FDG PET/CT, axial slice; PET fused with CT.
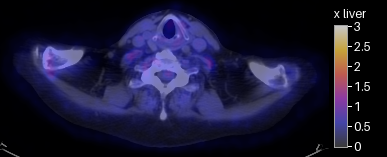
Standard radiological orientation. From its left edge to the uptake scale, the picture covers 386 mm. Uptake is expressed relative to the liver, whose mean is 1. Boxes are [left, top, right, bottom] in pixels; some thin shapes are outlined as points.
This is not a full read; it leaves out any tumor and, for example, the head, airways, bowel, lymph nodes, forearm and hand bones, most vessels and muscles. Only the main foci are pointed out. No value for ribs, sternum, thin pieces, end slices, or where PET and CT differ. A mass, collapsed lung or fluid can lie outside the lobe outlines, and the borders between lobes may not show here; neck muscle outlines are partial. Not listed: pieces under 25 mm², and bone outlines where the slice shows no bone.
Lower neck.
| Structure | Location | Uptake |
|---|---|---|
| right thyroid lobe | [148, 38, 154, 47] | - |
| left deep back muscles (part) | [169, 90, 192, 113] | mean uptake 0.5 times the liver's |
| right deep back muscles (part) | [134, 87, 155, 110] | mean uptake 0.5 times the liver's |
| left clavicle | [251, 63, 286, 84] | - |
| right clavicle | [43, 48, 81, 68] | mean uptake 0.7 times the liver's |
| vertebrae (parts of three levels) | [157, 50, 175, 59] and [134, 61, 197, 94] and [129, 80, 144, 87] and [186, 84, 196, 91] and [160, 111, 165, 119] | - |